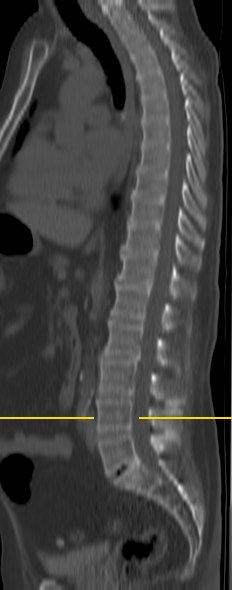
Sagittal CT along the spine; the yellow line, broken over the vertebra, marks the level of the next picture.
The slice is at L4.
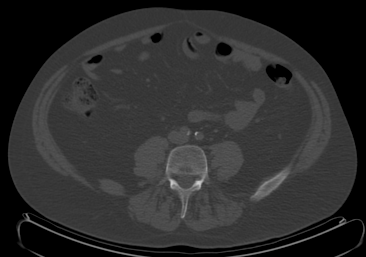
CT, axial slice, bone window.
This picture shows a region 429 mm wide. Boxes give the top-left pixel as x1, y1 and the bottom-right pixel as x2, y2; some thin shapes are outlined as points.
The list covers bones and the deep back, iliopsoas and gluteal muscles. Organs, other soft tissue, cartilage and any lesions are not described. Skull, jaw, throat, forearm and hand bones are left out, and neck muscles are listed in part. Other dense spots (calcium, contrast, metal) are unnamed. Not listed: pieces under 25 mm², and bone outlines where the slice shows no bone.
L4 vertebra: x1=160 y1=146 x2=208 y2=217. The left ilium is at outline 286,169 287,175 275,188 263,196 251,198 264,182. Left deep back muscles at x1=190 y1=192 x2=240 y2=229. Right deep back muscles: x1=129 y1=190 x2=178 y2=228. Left psoas at x1=212 y1=142 x2=240 y2=178. Right psoas: x1=137 y1=138 x2=166 y2=178.